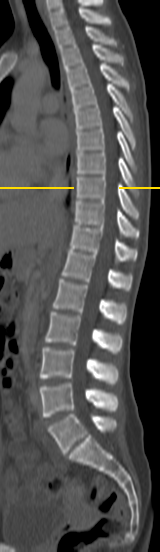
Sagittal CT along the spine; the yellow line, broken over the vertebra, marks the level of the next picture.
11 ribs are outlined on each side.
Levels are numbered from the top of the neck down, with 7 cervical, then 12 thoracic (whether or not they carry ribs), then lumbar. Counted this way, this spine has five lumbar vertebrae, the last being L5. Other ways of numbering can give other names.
Level: T9.
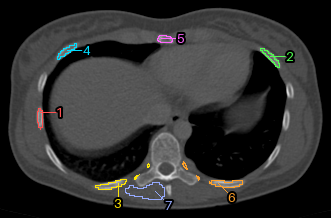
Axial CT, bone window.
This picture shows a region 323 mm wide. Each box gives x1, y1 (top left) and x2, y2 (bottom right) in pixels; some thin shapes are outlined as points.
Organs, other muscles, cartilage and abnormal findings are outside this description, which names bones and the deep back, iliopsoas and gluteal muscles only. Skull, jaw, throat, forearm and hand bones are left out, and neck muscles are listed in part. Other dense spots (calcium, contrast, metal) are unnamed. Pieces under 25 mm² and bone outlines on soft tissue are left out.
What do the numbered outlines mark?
1: right 7th rib
2: left 5th rib
3: right 9th rib
4: right 5th rib
5: sternum
6: left 9th rib
7: right deep back muscles
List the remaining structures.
Part of T8: x1=166 y1=185 x2=170 y2=193
T9 vertebra: x1=137 y1=133 x2=196 y2=186
Left 6th rib: x1=286 y1=83 x2=293 y2=98
Left 7th rib: x1=283 y1=110 x2=288 y2=130
Left 8th rib: x1=263 y1=145 x2=279 y2=169
Right 6th rib: x1=38 y1=73 x2=45 y2=92
Right 8th rib: x1=46 y1=145 x2=67 y2=173
Left deep back muscles: x1=172 y1=182 x2=213 y2=199